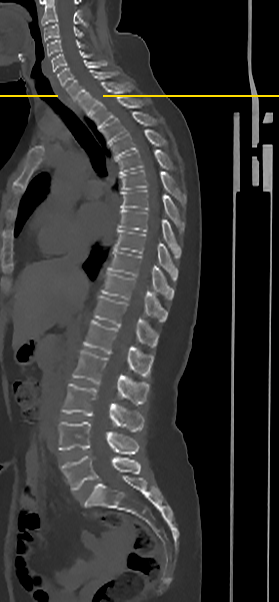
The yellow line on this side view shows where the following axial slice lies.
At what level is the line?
The line runs through the body of T1.
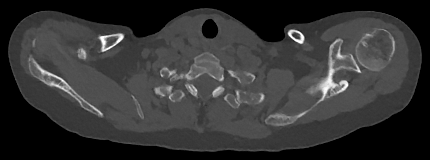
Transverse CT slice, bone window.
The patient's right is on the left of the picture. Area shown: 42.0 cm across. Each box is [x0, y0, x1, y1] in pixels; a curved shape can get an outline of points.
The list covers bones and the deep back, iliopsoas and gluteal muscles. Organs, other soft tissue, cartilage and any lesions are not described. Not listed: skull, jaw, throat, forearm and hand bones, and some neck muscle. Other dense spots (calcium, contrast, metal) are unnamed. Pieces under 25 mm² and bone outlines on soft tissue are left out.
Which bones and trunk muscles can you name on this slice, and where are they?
| Structure | Location |
|---|---|
| part of C7 | [195, 53, 219, 63] |
| T1 | [187, 64, 222, 80] |
| part of T2 | [212, 87, 239, 108] and [169, 90, 188, 101] and [186, 86, 196, 94] |
| left rib 1 | [226, 69, 253, 83] |
| left rib 2 | [232, 89, 262, 104] |
| right rib 1 | [160, 66, 180, 77] |
| right rib 2 | [157, 86, 176, 95] |
| left clavicle | [286, 29, 303, 43] |
| right clavicle | [100, 32, 126, 51] |
| left humerus | [355, 29, 395, 72] |
| left scapula | outline 336,38 343,39 340,52 352,53 363,72 344,71 348,88 323,101 303,117 285,126 270,123 270,115 298,115 319,100 319,93 324,92 329,81 330,47 |
| right scapula | outline 32,64 65,79 86,101 94,103 105,118 84,108 68,92 41,80 32,71 and [71, 43, 90, 61] and [32, 35, 48, 55] |
| left paraspinal muscles | [208, 100, 233, 126] |
| right paraspinal muscles | [171, 99, 196, 123] |